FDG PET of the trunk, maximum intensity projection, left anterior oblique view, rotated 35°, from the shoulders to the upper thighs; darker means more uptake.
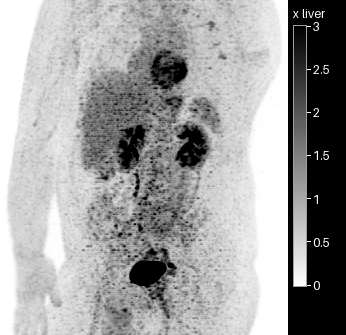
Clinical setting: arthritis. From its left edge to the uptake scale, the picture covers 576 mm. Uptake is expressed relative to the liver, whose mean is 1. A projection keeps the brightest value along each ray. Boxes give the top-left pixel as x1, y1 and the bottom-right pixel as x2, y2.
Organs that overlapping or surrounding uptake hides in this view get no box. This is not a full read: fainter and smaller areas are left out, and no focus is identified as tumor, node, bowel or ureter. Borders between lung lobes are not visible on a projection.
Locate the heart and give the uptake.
At x1=126 y1=39 x2=188 y2=99; peak above 3 times the liver's mean, the top of the scale.
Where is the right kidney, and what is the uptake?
At x1=109 y1=117 x2=153 y2=176; peak above 3 times the liver's mean, the top of the scale.
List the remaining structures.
Urinary bladder: x1=125 y1=247 x2=168 y2=291; peak above 3 times the liver's mean, the top of the scale
Spleen: x1=186 y1=93 x2=221 y2=134; projected value about 1.4 x the liver's mean
Left kidney: x1=166 y1=116 x2=213 y2=173; peak above 3 times the liver's mean, the top of the scale
Focal uptake in the lower chest or upper abdomen, left of the midline, at x1=161 y1=85 x2=169 y2=89: peak above 3 times the liver's mean, the top of the scale. Focal uptake over the spine, at x1=150 y1=168 x2=163 y2=178: peak uptake 2.7 times the liver's mean. There is a focus of increased uptake in the region below the hip bones, near the midline (peak uptake 2.7 times the liver's mean), at x1=159 y1=306 x2=170 y2=319. Focal uptake at the level of the chest, 14 cm left of the midline, at x1=205 y1=20 x2=215 y2=31: peak uptake 2.1 times the liver's mean. Focal uptake in the lower neck or upper chest, left of the midline, at x1=181 y1=8 x2=188 y2=14: peak uptake 2.0 times the liver's mean.
Further areas of uptake project over the abdomen or pelvis at x1=159 y1=251 x2=177 y2=275, x1=132 y1=172 x2=140 y2=197, x1=155 y1=286 x2=165 y2=301, x1=147 y1=289 x2=157 y2=300, x1=99 y1=172 x2=109 y2=180 and x1=137 y1=222 x2=143 y2=231; highest among them: peak above 3 times the liver's mean, the top of the scale.